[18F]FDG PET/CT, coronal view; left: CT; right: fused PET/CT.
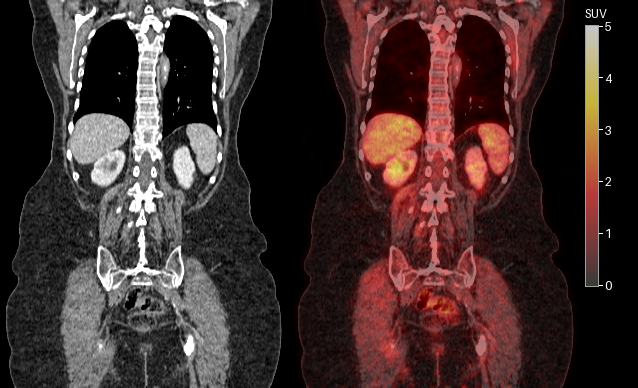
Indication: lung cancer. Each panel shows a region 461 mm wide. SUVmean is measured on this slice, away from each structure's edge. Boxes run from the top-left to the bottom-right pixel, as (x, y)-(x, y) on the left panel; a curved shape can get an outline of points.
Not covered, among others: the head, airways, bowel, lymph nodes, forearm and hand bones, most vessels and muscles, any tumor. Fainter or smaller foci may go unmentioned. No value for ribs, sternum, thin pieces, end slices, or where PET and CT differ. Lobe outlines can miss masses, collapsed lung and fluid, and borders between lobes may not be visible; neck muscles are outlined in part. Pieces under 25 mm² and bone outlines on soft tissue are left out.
The plane lies in the back part of the trunk.
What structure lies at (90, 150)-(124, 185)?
Right kidney, mean SUV 2.7, similar to the liver.
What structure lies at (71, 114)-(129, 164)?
Liver, mean SUV 2.5.
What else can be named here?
Left ischium: (183, 336)-(192, 355)
Right scapula: outline (93, 7) (94, 7) (94, 14) (93, 14) (92, 16) (90, 16) (89, 18) (87, 19) (87, 20) (85, 20) (83, 21) (81, 25) (79, 26) (78, 29) (76, 30) (76, 33) (75, 34) (75, 42) (74, 43) (74, 46) (73, 47) (73, 53) (72, 54) (72, 66) (70, 69) (70, 74) (71, 75) (71, 78) (73, 81) (73, 85) (72, 87) (70, 87) (70, 66) (71, 65) (71, 56) (72, 55) (72, 49) (73, 48) (73, 43) (74, 42) (74, 36) (75, 35) (75, 32) (76, 31) (76, 24) (74, 20) (74, 15) (75, 15) (76, 13) (78, 13) (79, 15) (87, 15) (88, 13) (89, 13) (90, 11) (92, 10); mean SUV 1.0
Upper lobe of the right lung: (87, 21)-(134, 57); mean SUV 0.5, well below the liver
Left paraspinal muscles: (146, 199)-(180, 265) and (151, 0)-(166, 14); mean SUV 0.8
Left gluteus maximus: (183, 259)-(228, 387); mean SUV 0.8
Left iliac bone: (165, 246)-(182, 286); mean SUV 1.1
Right paraspinal muscles: (99, 214)-(136, 265) and (128, 0)-(143, 20); mean SUV 0.8
Left scapula: outline (207, 9) (210, 9) (212, 14) (217, 17) (224, 17) (226, 22) (224, 34) (225, 74) (223, 34) (215, 22) (207, 18) and (226, 0)-(246, 6) and (220, 77)-(224, 96); mean SUV 0.8
Sacrum: (109, 259)-(174, 288); mean SUV 1.1
Left kidney: (173, 146)-(194, 186); mean SUV 2.3, similar to the liver
Right iliac bone: (97, 246)-(115, 290); mean SUV 1.2
Left clavicle: (204, 0)-(224, 6)
Vertebrae (parts of 17 levels): (145, 6)-(152, 12) and (162, 7)-(168, 16) and (129, 11)-(133, 18) and (142, 15)-(159, 23) and (134, 24)-(147, 33) and (153, 24)-(162, 31) and (142, 34)-(159, 50) and (139, 49)-(158, 61) and (137, 60)-(155, 74) and (136, 75)-(154, 87) and (136, 88)-(156, 100) and (136, 101)-(157, 113) and (135, 116)-(158, 128) and (134, 129)-(158, 145) and (132, 146)-(158, 160) and (132, 167)-(138, 175) and (151, 167)-(155, 175) and (127, 182)-(163, 213) and (129, 201)-(133, 211) and (151, 202)-(155, 211) and (117, 208)-(119, 211) and (135, 210)-(145, 226) and (139, 229)-(144, 245) and (140, 244)-(144, 256); mean SUV 1.5
Right ribs: (112, 15)-(122, 18) and (128, 21)-(133, 29) and (88, 30)-(94, 38) and (136, 34)-(140, 40) and (139, 45)-(140, 50) and (82, 47)-(86, 55) and (79, 58)-(82, 65) and (78, 69)-(83, 76) and (77, 82)-(80, 91) and (74, 99)-(78, 110) and (69, 122)-(72, 134) and (67, 150)-(70, 158) and (73, 171)-(77, 179)
Lower lobe of the left lung: (163, 45)-(215, 138); mean SUV 0.5, well below the liver
Lower lobe of the right lung: (73, 41)-(138, 130); mean SUV 0.5, well below the liver
Left ribs: outline (172, 7) (174, 7) (175, 9) (181, 9) (182, 11) (189, 11) (195, 17) (197, 17) (197, 20) (191, 18) (190, 16) (185, 16) (184, 14) (170, 14) (170, 9) and (164, 21)-(168, 27) and (207, 30)-(213, 38) and (160, 34)-(163, 40) and (214, 45)-(216, 51) and (214, 56)-(218, 65) and (212, 67)-(216, 76) and (212, 82)-(214, 93) and (212, 101)-(216, 113) and (217, 126)-(220, 136) and (218, 154)-(221, 160) and (210, 176)-(214, 181)
Right gluteus maximus: (62, 261)-(111, 387); mean SUV 1.1
Spleen: (186, 124)-(216, 173); mean SUV 2.1, below the liver
Upper lobe of the left lung: (165, 17)-(211, 61); mean SUV 0.4, well below the liver
Aorta: (160, 58)-(169, 78)